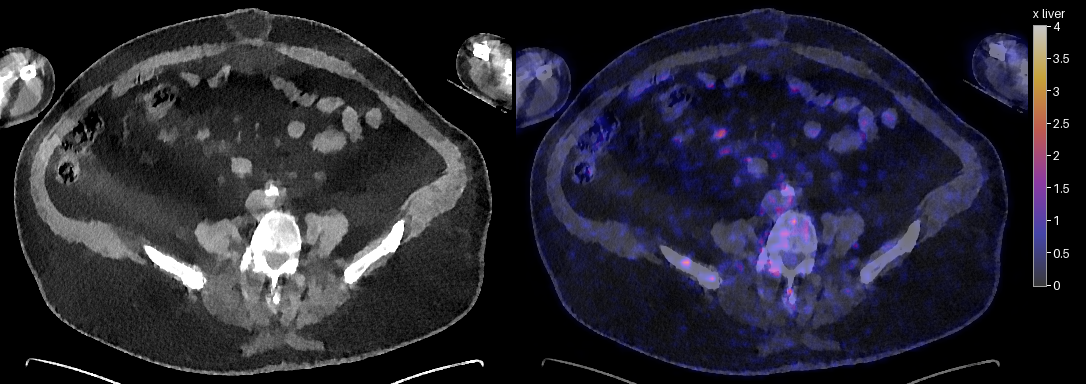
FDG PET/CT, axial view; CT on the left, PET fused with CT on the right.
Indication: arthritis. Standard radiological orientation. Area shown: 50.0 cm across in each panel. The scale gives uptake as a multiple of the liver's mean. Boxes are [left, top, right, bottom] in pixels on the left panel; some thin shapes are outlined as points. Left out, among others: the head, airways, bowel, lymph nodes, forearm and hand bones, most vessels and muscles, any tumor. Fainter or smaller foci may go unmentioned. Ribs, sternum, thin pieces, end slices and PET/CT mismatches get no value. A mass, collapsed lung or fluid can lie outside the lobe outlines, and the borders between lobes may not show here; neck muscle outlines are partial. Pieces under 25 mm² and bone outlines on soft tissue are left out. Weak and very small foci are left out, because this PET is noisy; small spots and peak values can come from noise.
Lower abdomen, at the iliac crests.
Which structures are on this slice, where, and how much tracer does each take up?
| Structure | Location | Uptake |
|---|---|---|
| left common iliac artery | [275, 187, 285, 197] | - |
| right common iliac artery | [266, 186, 276, 196] | - |
| inferior vena cava | [249, 193, 258, 205] | - |
| left deep back muscles | [281, 272, 347, 327] | mean uptake 0.3 times the liver's |
| right deep back muscles | [206, 271, 268, 327] | mean uptake 0.2 times the liver's |
| left psoas | [306, 214, 344, 254] | mean uptake 0.3 times the liver's |
| right psoas | [198, 220, 242, 254] | mean uptake 0.3 times the liver's |
| left ilium | outline 401,219 404,220 404,233 397,250 371,262 352,284 347,284 345,269 378,248 390,235 394,223 | mean uptake 0.3 times the liver's |
| right ilium | outline 143,243 198,272 205,279 203,288 190,288 177,275 159,267 144,253 | mean uptake 0.6 times the liver's |
| vertebra | [252, 213, 301, 252] and [241, 256, 246, 268] and outline 259,256 272,271 277,271 287,262 295,262 295,271 294,273 285,271 279,275 273,288 273,280 269,273 253,270 | mean uptake 0.8 times the liver's |